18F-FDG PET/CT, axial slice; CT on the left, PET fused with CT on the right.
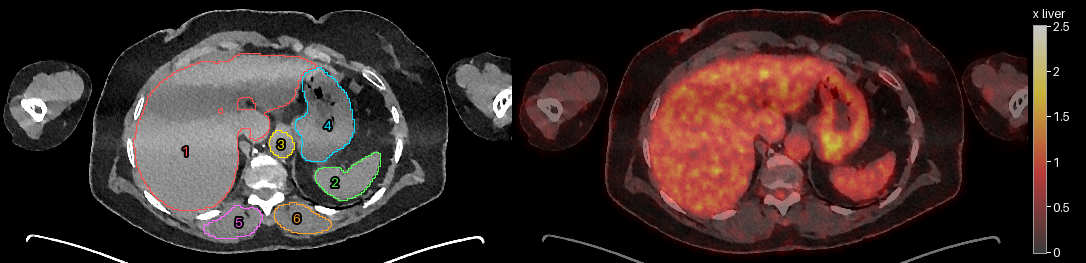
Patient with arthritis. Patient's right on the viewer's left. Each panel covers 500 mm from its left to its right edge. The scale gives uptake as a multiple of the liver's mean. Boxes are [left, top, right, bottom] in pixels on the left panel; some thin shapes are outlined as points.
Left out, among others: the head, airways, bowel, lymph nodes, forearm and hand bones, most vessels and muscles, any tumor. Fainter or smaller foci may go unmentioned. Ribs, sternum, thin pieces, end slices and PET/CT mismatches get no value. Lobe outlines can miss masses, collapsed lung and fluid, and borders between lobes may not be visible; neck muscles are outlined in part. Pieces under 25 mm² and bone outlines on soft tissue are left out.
The slice passes through the abdomen.
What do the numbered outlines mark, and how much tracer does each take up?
1: liver, mean uptake on this slice 1.0 times the whole liver's mean
2: spleen, mean uptake 0.9 times the liver's
3: aorta, mean uptake 0.8 times the liver's
4: stomach, mean uptake 1.0 times the liver's
5: right deep back muscles, mean uptake 0.2 times the liver's
6: left deep back muscles, mean uptake 0.2 times the liver's
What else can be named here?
Inferior vena cava: [239, 129, 249, 135]
Left humerus: [493, 87, 511, 117]; mean uptake 0.1 times the liver's
Right humerus: [20, 98, 46, 121]; mean uptake 0.2 times the liver's
Vertebrae (parts of two levels): [252, 154, 274, 166] and [252, 180, 273, 187] and [248, 194, 283, 215]
Right ribs: [134, 97, 143, 119] and [127, 139, 134, 166] and [144, 191, 170, 213] and [196, 210, 219, 218]
Left ribs: [363, 70, 384, 89] and [392, 107, 397, 122] and [395, 140, 402, 162] and [363, 188, 384, 207] and [315, 207, 335, 213]